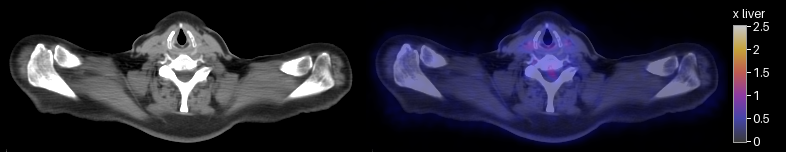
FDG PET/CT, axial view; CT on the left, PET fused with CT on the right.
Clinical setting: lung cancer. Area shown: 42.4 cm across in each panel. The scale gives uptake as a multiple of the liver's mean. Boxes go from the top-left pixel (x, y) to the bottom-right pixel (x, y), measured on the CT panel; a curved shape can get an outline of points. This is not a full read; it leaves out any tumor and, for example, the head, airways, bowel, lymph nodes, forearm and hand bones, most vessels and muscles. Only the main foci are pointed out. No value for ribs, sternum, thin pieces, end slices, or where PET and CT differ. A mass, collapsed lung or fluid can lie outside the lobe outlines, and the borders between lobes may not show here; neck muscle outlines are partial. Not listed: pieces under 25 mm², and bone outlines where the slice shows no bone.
Level of the lower cervical spine.
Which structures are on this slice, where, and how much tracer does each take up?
Left deep back muscles (part), (189, 88) to (209, 110), mean uptake 0.3 times the liver's. Right deep back muscles (part), (152, 83) to (175, 108), mean uptake 0.3 times the liver's. Left clavicle: (281, 58) to (311, 74). Right clavicle at (54, 47) to (79, 65). Left scapula at outline (323, 54) (328, 58) (325, 65) (332, 80) (331, 84) (317, 91) (294, 96) (297, 89) (322, 70) (325, 65) (321, 61). The right scapula is at (29, 45) to (72, 95), mean uptake 0.3 times the liver's. Cervical vertebrae (parts of two levels), (160, 55) to (204, 69) and outline (163, 66) (171, 70) (182, 83) (187, 83) (198, 70) (205, 67) (211, 69) (187, 94) (186, 111) (180, 110) (182, 94) (179, 87) (168, 74) (160, 73) and (160, 74) to (170, 77), mean uptake 0.6 times the liver's.